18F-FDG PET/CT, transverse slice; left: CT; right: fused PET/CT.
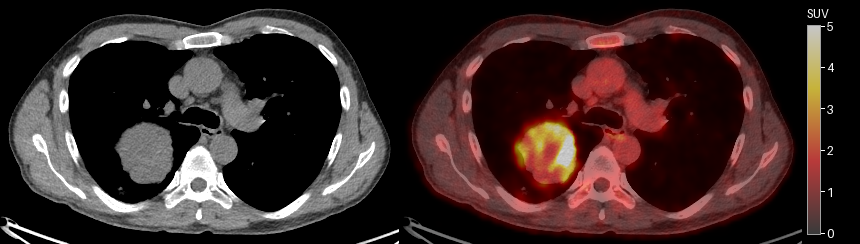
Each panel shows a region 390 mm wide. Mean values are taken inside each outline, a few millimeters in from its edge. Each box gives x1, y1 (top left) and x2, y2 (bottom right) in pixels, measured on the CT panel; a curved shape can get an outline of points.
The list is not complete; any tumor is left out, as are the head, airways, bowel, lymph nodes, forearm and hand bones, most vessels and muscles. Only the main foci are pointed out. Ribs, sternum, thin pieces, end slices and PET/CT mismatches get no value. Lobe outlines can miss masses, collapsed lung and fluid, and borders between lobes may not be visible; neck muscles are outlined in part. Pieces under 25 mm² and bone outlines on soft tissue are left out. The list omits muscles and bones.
Chest.
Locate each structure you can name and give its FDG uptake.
| Structure | Location | Uptake |
|---|---|---|
| left lower lobe | x1=224 y1=130 x2=323 y2=211 | SUVmean 0.4 |
| right lower lobe | outline 107,161 111,173 136,190 156,191 169,183 144,200 133,203 119,200 105,191 88,171 87,164 and x1=173 y1=127 x2=198 y2=171 | SUVmean 0.7 |
| left upper lobe | x1=214 y1=35 x2=340 y2=160 | SUVmean 0.3 |
| right upper lobe | x1=68 y1=42 x2=192 y2=163 | SUVmean 0.3 |
| aorta | x1=184 y1=58 x2=223 y2=92 and x1=210 y1=133 x2=236 y2=164 | SUVmean 1.6 |
| pulmonary artery | x1=224 y1=91 x2=248 y2=125 | - |
Increased uptake in the chest, right of the midline, next to the right upper lobe and the right lower lobe covers x1=124 y1=121 x2=173 y2=182 (peak above SUV 5, the top of the scale). There is a focus of increased uptake in the right lung field, in or next to the right upper lobe (peak SUV 3.8 in this picture), at x1=112 y1=141 x2=125 y2=165.